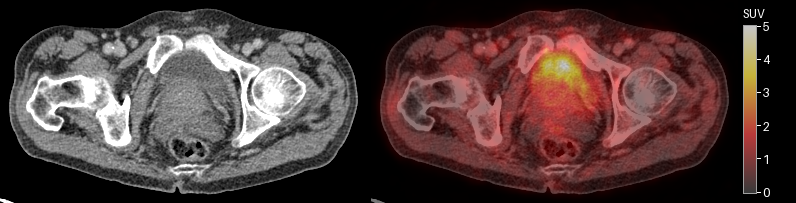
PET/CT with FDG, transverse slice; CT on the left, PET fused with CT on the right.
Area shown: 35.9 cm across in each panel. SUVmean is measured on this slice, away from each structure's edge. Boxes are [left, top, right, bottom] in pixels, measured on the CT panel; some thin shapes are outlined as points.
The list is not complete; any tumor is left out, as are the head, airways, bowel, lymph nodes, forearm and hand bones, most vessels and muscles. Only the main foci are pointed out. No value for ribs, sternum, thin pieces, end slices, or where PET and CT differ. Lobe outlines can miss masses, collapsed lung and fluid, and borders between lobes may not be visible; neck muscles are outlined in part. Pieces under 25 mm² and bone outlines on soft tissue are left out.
Pelvic level.
Anatomy and uptake:
Urinary bladder: [162, 54, 217, 88]; peak above SUV 5, the top of the scale
Left femoral artery: [254, 38, 262, 48]
Right femoral artery: [103, 43, 113, 53]
Left femoral vein: [241, 43, 253, 54]
Right femoral vein: [114, 44, 125, 54]
Left gluteus maximus: outline 328,123 336,123 336,131 324,147 314,153 251,173 214,176 215,169 221,164 256,154 286,138 305,134; SUVmean 0.7
Right gluteus maximus: outline 31,129 66,135 112,154 150,161 162,171 162,176 107,167 71,154 47,150 35,142; SUVmean 0.7
Left gluteus medius: [315, 107, 331, 125]
Left iliopsoas: [261, 43, 290, 63]; SUVmean 0.9
Right iliopsoas: [74, 52, 103, 70]; SUVmean 1.1
Left hip bone: outline 197,35 208,35 221,51 259,67 248,81 248,100 274,112 279,118 240,147 234,145 243,128 240,80 233,70 220,70 203,54 186,48 186,43; SUVmean 1.1
Right ischium: [97, 95, 130, 145]; SUVmean 0.9
Right pubic bone: [146, 35, 180, 73]; SUVmean 1.1
Coccyx or lowest sacrum: [174, 164, 200, 173]
Left femur: [252, 67, 306, 116]; SUVmean 0.5
Right femur: [26, 75, 113, 130]; SUVmean 0.5
Increased uptake in or close to the urinary bladder lies at [175, 62, 180, 68] and [185, 59, 199, 73]; brightest of these: peak above SUV 5, the top of the scale.